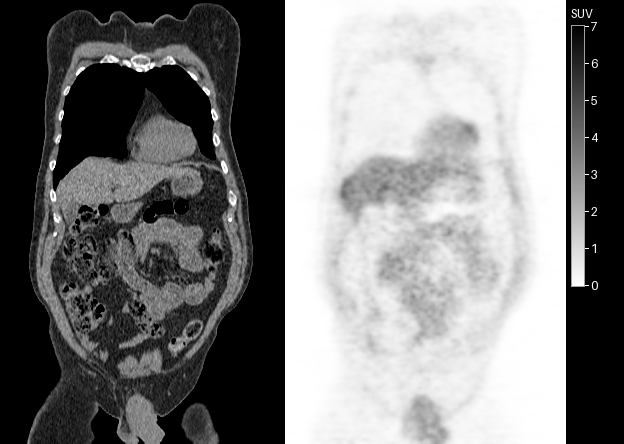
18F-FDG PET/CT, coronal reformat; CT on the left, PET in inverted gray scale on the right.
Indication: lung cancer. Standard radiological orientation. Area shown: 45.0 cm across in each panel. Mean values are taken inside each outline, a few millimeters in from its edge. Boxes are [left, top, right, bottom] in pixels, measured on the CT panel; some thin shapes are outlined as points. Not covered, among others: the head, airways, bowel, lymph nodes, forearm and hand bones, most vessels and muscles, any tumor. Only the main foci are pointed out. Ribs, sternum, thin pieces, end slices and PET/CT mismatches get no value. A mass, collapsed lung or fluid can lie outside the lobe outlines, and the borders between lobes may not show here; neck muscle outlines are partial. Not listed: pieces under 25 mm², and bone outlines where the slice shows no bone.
The plane lies in the front part of the trunk.
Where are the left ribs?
At [169, 58, 174, 65] and [188, 73, 196, 80] and [202, 88, 209, 95] and [211, 111, 216, 121] and [213, 135, 218, 145] and [221, 161, 226, 171] and [228, 191, 235, 203].
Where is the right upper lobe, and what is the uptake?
At [64, 64, 144, 117]; SUVmean 0.3, well below the liver.
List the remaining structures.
Right ribs: [101, 56, 112, 63] and [76, 67, 84, 76] and [64, 86, 69, 95] and [59, 111, 63, 121] and [56, 135, 60, 143] and [50, 159, 55, 169] and [50, 189, 55, 199]
Gallbladder: [64, 202, 78, 222]; SUVmean 2.5, similar to the liver
Left upper lobe: [145, 66, 215, 158]; SUVmean 0.3, well below the liver
Right ventricle: [136, 114, 179, 162]; SUVmean 1.9, below the liver
Liver: [56, 155, 184, 214]; SUVmean 2.7
Stomach: [171, 169, 201, 196] and [110, 202, 142, 222]; SUVmean 1.6, below the liver
Left ventricle: [174, 127, 193, 153]; SUVmean 2.1, below the liver
Myocardium: [167, 122, 198, 156]; SUVmean 2.0, below the liver
Right middle lobe: [54, 112, 135, 169]; SUVmean 0.4, well below the liver
Right lower lobe: outline 80,157 82,158 76,162 74,166 71,166 58,178 58,181 54,186 54,170 61,169 71,161 79,159
Sternum: [129, 54, 150, 70]